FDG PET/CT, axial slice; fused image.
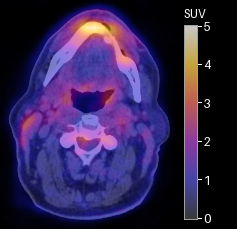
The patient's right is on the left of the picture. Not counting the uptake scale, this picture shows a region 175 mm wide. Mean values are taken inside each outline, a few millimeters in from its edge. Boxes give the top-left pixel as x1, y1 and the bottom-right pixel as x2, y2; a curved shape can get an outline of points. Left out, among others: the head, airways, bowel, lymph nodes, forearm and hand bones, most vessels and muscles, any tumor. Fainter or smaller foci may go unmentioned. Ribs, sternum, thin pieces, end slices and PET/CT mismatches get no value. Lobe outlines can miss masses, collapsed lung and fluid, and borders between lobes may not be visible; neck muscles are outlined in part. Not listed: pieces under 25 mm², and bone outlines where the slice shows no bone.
Level of the upper cervical spine.
| Structure | Location |
|---|---|
| cervical vertebrae (parts of two levels) | x1=82 y1=114 x2=98 y2=124 and outline 80,122 82,129 87,131 104,126 102,132 116,140 115,147 105,147 102,142 89,164 83,164 75,145 65,147 60,144 63,134 73,132 70,125 |
Focal uptake at the level of the upper neck, over 4 cm in front of the spine, near the midline, at x1=79 y1=22 x2=115 y2=34: peak SUV 4.6 in this picture.